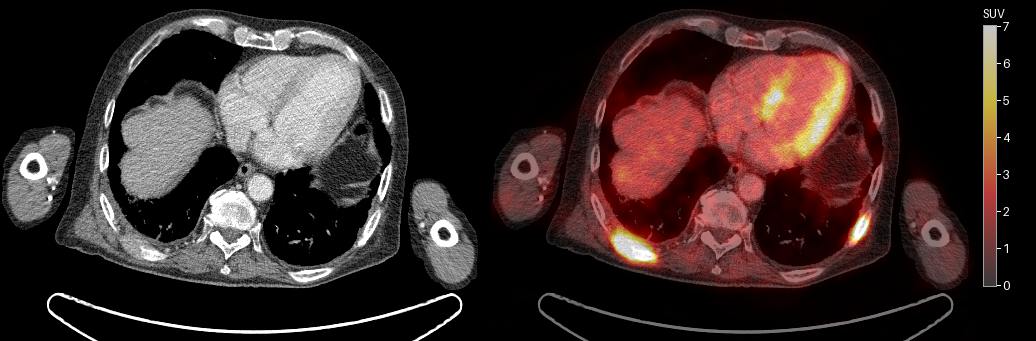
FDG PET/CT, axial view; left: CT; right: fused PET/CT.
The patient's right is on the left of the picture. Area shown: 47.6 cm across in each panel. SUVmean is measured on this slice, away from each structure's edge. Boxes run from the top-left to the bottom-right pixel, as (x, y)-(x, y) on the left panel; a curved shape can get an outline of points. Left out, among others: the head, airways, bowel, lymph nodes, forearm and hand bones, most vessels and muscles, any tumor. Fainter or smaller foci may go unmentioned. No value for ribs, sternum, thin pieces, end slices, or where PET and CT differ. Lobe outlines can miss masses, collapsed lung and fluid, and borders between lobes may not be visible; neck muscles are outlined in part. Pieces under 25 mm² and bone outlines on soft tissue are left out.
Lower chest and upper abdomen.
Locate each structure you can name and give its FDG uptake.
Liver (120, 94)-(214, 196): mean SUV 2.3. The lower lobe of the left lung is at (264, 169)-(370, 264), mean SUV 0.5. Lower lobe of the right lung outline (149, 54) (166, 57) (188, 75) (175, 78) (163, 92) (149, 93) (120, 117) (119, 135) (123, 150) (117, 157) (116, 166) (123, 193) (144, 202) (159, 202) (174, 193) (198, 166) (204, 153) (214, 148) (227, 150) (237, 164) (233, 175) (208, 194) (190, 233) (171, 244) (149, 243) (121, 221) (107, 173) (115, 104) (124, 83): mean SUV 0.8. Middle lobe of the right lung (151, 30)-(240, 90): mean SUV 0.4. The upper lobe of the left lung is at outline (368, 85) (376, 93) (380, 123) (390, 137) (390, 153) (384, 166) (385, 160) (377, 143) (375, 117) (369, 113) (366, 101). Heart muscle outline (324, 54) (337, 54) (353, 63) (359, 73) (359, 96) (347, 123) (330, 146) (314, 155) (297, 156) (294, 150) (322, 136) (345, 104) (351, 92) (348, 70) (336, 61) (321, 62) (308, 74) (293, 103) (283, 111) (273, 127) (268, 124) (268, 111) (298, 71): mean SUV 4.8. The left atrium is at (258, 134)-(290, 159). Right atrium (217, 77)-(262, 146): mean SUV 2.2. Left ventricle (272, 62)-(350, 149): mean SUV 3.2. The right ventricle is at (238, 54)-(316, 113), mean SUV 2.3. The aorta is at (248, 174)-(273, 201), mean SUV 1.9. The IVC is at (228, 136)-(250, 152). Left paraspinal muscles (232, 251)-(276, 275): mean SUV 1.2. Right paraspinal muscles (178, 245)-(220, 269): mean SUV 1.3. Left humerus, (431, 219)-(457, 246), mean SUV 0.5. Right humerus, (20, 152)-(46, 180), mean SUV 0.7. Sternum at (241, 32)-(276, 49). Vertebrae (parts of three levels): (211, 193)-(245, 229) and (211, 231)-(222, 238) and (238, 234)-(248, 241) and outline (211, 236) (223, 240) (229, 245) (237, 242) (247, 242) (248, 240) (248, 243) (226, 258) (224, 251) (212, 241) and (221, 267)-(228, 273). The right ribs are at (130, 35)-(158, 70) and (104, 100)-(114, 125) and (100, 146)-(108, 169) and (101, 195)-(114, 227) and (199, 220)-(211, 240) and (144, 251)-(163, 260). Left ribs: (380, 91)-(390, 123) and (378, 166)-(390, 198) and (358, 211)-(379, 245) and (250, 225)-(261, 250) and (291, 268)-(330, 281).
There is a focus of increased uptake at the edge of a left rib (peak above the display maximum of SUV 7), at (357, 213)-(377, 241). There is a focus of increased uptake in the chest, right of the midline, next to the lower lobe of the right lung (peak above the display maximum of SUV 7), at (120, 225)-(165, 262).